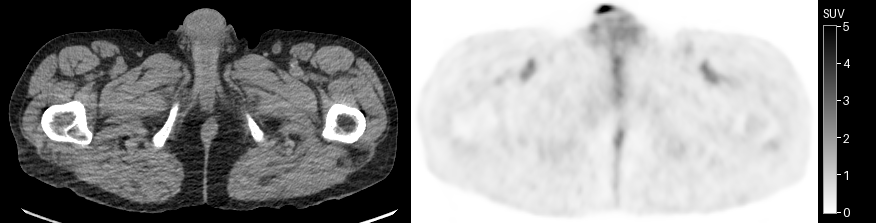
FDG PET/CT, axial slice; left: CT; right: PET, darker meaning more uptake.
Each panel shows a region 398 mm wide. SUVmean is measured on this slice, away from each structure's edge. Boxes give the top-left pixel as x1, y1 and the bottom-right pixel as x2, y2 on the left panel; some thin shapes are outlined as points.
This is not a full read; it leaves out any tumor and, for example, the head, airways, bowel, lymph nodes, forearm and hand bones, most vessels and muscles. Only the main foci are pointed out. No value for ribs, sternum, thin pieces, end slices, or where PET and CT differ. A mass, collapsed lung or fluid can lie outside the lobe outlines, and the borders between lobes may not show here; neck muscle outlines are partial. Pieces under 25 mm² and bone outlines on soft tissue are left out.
Pelvis.
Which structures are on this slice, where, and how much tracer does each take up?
| Structure | Location | Uptake |
|---|---|---|
| left gluteus maximus | x1=232 y1=148 x2=354 y2=198 | SUVmean 0.5 |
| right gluteus maximus | x1=52 y1=148 x2=180 y2=199 | SUVmean 0.5 |
| right iliopsoas | x1=79 y1=87 x2=93 y2=104 | - |
| left ischium | x1=246 y1=114 x2=263 y2=142 | - |
| right inferior pubic (ischiopubic) ramus and ischium | outline 176,104 176,114 170,131 162,145 157,147 153,138 163,127 171,109 | - |
| left femur | x1=322 y1=103 x2=365 y2=142 | SUVmean 0.6 |
| right femur | x1=41 y1=101 x2=91 y2=145 | SUVmean 0.3 |